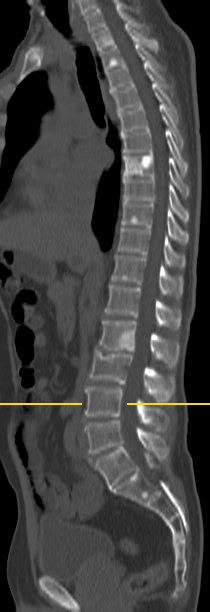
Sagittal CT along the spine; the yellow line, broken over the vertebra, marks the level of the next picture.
The line crosses the L4 vertebral body.
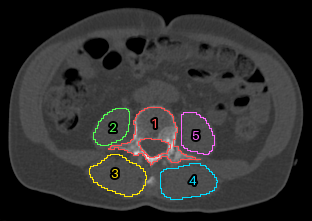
CT, axial slice, bone window.
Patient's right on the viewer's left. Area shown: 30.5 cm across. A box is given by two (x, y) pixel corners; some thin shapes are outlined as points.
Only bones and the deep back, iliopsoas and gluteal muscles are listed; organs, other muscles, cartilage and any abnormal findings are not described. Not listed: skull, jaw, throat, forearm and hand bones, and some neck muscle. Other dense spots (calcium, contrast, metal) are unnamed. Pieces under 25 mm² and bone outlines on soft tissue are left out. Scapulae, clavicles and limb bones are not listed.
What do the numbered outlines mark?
1: L4
2: right psoas muscle
3: right paraspinal muscles
4: left paraspinal muscles
5: left psoas muscle
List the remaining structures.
Part of L3: (145, 177)-(153, 184)